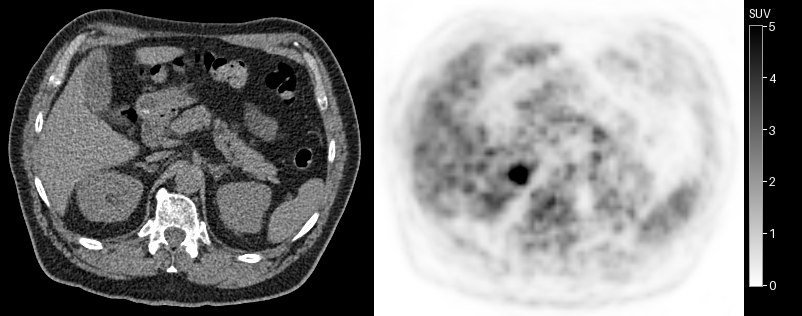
PET/CT with FDG, transverse slice; left: CT; right: PET, darker meaning more uptake.
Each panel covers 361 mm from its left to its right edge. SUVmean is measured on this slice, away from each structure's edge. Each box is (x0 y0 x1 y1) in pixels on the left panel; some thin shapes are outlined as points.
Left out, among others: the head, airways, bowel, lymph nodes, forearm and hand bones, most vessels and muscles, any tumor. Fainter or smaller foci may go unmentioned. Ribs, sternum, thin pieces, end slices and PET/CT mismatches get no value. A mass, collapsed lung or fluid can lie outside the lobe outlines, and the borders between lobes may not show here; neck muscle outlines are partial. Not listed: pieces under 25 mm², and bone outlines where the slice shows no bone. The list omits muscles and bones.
Abdomen.
Left adrenal gland at (209 164 231 178). Right adrenal gland: (135 162 156 172). The gallbladder is at (84 61 111 112), SUVmean 2.0. The left kidney is at (217 181 271 232), SUVmean 1.7. Right kidney, (77 170 142 221), SUVmean 2.3. The liver is at (40 50 137 212) and (137 47 182 64), SUVmean 2.4. The pancreas is at outline 215,119 225,122 246,147 274,165 276,181 255,177 235,163 234,155 228,154 228,148 221,140 221,130 215,127 and (169 105 211 130), SUVmean 1.7. Spleen, (269 179 324 241), SUVmean 2.1. The stomach is at (143 85 193 110), SUVmean 2.0. The aorta is at (175 164 202 192), SUVmean 2.0. Inferior vena cava: (146 151 167 161). Portal and splenic vein: (214 133 227 154) and (177 127 188 132).
On PET there is increased uptake at (134 164 154 184), in or next to the right kidney (peak above SUV 5, the top of the scale).